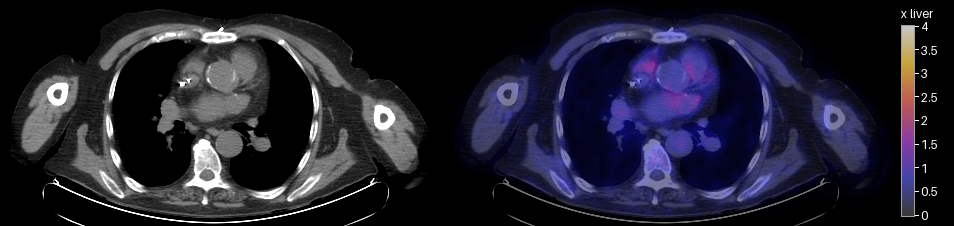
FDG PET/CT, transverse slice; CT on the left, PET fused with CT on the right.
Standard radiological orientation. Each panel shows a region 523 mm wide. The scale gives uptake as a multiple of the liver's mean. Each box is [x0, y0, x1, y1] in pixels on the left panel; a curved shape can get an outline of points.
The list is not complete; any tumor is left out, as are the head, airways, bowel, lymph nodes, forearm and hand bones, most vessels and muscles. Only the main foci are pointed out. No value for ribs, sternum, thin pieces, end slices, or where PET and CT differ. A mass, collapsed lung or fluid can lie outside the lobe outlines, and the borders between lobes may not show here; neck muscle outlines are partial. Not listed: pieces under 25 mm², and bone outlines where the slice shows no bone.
Thoracic level.
[{"structure": "left lower lobe", "location": "[231, 141, 300, 189]", "uptake": "mean uptake 0.3 times the liver's"}, {"structure": "right lower lobe", "location": "[120, 130, 194, 185]", "uptake": "mean uptake 0.3 times the liver's"}, {"structure": "right middle lobe", "location": "[115, 81, 168, 135]", "uptake": "mean uptake 0.3 times the liver's"}, {"structure": "left upper lobe", "location": "[255, 40, 311, 153]", "uptake": "mean uptake 0.3 times the liver's"}, {"structure": "right upper lobe", "location": "[114, 40, 187, 107] and [118, 134, 126, 139]", "uptake": "mean uptake 0.2 times the liver's"}, {"structure": "left atrium", "location": "[198, 96, 234, 117]"}, {"structure": "right atrium", "location": "[187, 60, 201, 74]"}, {"structure": "right ventricle", "location": "[229, 49, 257, 79]", "uptake": "mean uptake 0.9 times the liver's"}, {"structure": "aorta", "location": "[215, 131, 242, 157] and [205, 63, 227, 88]", "uptake": "mean uptake 0.8 times the liver's"}, {"structure": "pulmonary artery", "location": "[259, 139, 269, 149] and [167, 114, 176, 120]"}, {"structure": "left deep back muscles", "location": "[210, 190, 238, 203]", "uptake": "mean uptake 0.3 times the liver's"}, {"structure": "right deep back muscles", "location": "[173, 188, 201, 202]", "uptake": "mean uptake 0.4 times the liver's"}, {"structure": "left humerus", "location": "[374, 104, 393, 129]", "uptake": "mean uptake 0.4 times the liver's"}, {"structure": "right humerus", "location": "[47, 82, 68, 104]", "uptake": "mean uptake 0.3 times the liver's"}, {"structure": "left scapula", "location": "outline 319,173 319,178 302,194 300,200 288,200 288,196 310,176"}, {"structure": "right scapula", "location": "outline 100,171 103,171 121,190 123,193 122,200 117,200 115,194 103,180"}, {"structure": "sternum", "location": "[203, 29, 235, 42]"}, {"structure": "vertebra", "location": "[185, 141, 231, 190]", "uptake": "mean uptake 0.9 times the liver's"}, {"structure": "right ribs", "location": "[151, 37, 158, 41] and [109, 74, 117, 100] and [106, 117, 112, 138] and [111, 150, 120, 168] and [125, 177, 144, 191]"}, {"structure": "left ribs", "location": "[279, 41, 302, 67] and [312, 88, 317, 112] and [310, 123, 316, 141] and [298, 153, 309, 172] and [253, 186, 285, 198]"}]